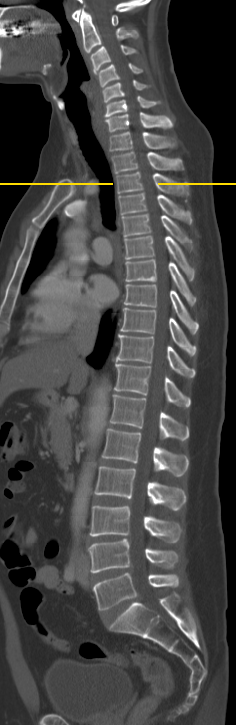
The yellow line on this side view shows where the following axial slice lies.
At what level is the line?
Level: T3.
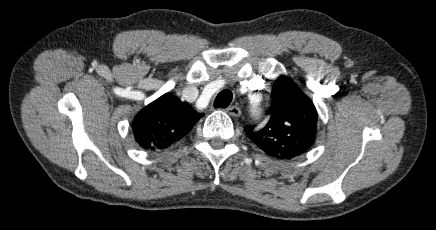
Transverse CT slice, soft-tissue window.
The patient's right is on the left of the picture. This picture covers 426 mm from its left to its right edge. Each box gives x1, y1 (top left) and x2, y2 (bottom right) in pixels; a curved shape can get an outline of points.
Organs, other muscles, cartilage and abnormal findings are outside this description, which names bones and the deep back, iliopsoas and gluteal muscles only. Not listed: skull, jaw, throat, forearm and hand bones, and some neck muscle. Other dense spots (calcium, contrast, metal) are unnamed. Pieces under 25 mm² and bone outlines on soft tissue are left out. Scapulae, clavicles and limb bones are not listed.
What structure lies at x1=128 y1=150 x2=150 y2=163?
Right 3rd rib.
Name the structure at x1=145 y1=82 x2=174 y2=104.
Right 1st rib.
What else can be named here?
T3 vertebra: x1=202 y1=111 x2=232 y2=138 and outline 198,144 207,145 213,150 237,147 235,152 218,165 217,183 215,183 215,167 207,155 196,147
Left 3rd rib: x1=298 y1=147 x2=323 y2=166
Left 1st rib: x1=265 y1=59 x2=286 y2=77
Right deep back muscles: x1=172 y1=155 x2=211 y2=181
Right 2nd rib: x1=118 y1=121 x2=127 y2=137
Left 2nd rib: x1=313 y1=98 x2=328 y2=123
Left 4th rib: x1=256 y1=159 x2=261 y2=164
Sternum: x1=201 y1=47 x2=249 y2=67
Left deep back muscles: x1=222 y1=158 x2=258 y2=184